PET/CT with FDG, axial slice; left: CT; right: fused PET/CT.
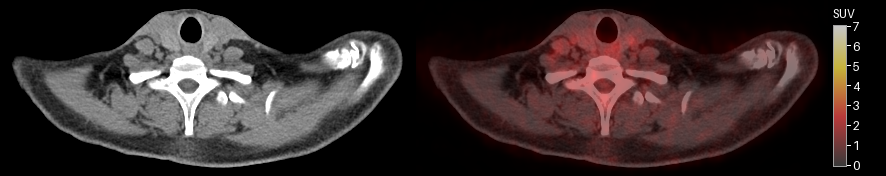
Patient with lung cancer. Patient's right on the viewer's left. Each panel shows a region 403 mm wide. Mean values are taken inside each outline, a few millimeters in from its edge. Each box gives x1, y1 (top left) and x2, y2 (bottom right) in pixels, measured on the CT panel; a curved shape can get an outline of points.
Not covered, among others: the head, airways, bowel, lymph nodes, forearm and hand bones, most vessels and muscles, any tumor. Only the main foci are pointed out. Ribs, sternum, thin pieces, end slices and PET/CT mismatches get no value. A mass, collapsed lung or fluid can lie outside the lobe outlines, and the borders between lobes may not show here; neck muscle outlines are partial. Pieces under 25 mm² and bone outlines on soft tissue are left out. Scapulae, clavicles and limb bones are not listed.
The slice passes through the thoracic inlet.
Left deep back muscles, x1=197 y1=99 x2=228 y2=132, SUVmean 0.8. Right deep back muscles x1=147 y1=95 x2=180 y2=128: SUVmean 0.8. Vertebrae (parts of three levels) x1=174 y1=56 x2=202 y2=64 and outline 171,69 183,73 203,69 207,78 219,82 204,92 194,107 191,134 186,134 186,118 177,96 168,89 155,89 147,84 151,79 168,78 and x1=217 y1=92 x2=226 y2=103: SUVmean 1.7. Right rib at x1=131 y1=70 x2=161 y2=83. Left ribs: x1=209 y1=70 x2=250 y2=83 and x1=228 y1=92 x2=243 y2=102.